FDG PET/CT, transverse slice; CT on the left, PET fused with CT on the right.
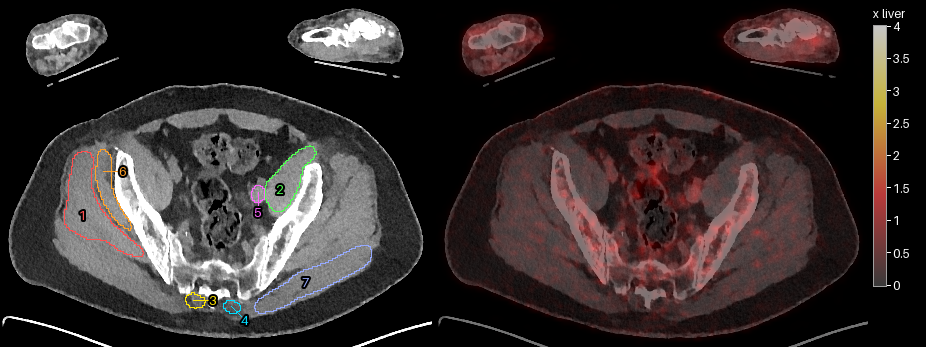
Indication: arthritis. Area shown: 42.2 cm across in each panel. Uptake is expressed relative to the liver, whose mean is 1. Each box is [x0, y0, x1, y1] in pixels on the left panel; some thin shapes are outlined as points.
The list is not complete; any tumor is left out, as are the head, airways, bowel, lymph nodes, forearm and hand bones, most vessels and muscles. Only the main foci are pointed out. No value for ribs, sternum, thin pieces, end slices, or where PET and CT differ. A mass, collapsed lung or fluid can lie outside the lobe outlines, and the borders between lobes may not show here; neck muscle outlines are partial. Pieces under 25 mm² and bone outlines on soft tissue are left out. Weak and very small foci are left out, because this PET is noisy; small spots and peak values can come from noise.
Pelvis.
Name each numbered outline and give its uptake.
1: right gluteus medius, mean uptake 0.2 times the liver's
2: left iliopsoas, mean uptake 0.2 times the liver's
3: right deep back muscles, mean uptake 0.3 times the liver's
4: left deep back muscles
5: left iliac vein
6: right gluteus minimus, mean uptake 0.2 times the liver's
7: left gluteus maximus, mean uptake 0.2 times the liver's
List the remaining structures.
Left iliac artery: [258, 177, 265, 185]
Right iliac artery: [168, 157, 176, 167]
Right iliac vein: [171, 166, 180, 180]
Right gluteus maximus: outline 63,228 94,241 149,277 160,280 176,298 176,307 169,310 144,301 72,261 58,245 58,234; mean uptake 0.2 times the liver's
Left gluteus medius: [292, 160, 371, 265]; mean uptake 0.3 times the liver's
Left gluteus minimus: outline 335,160 344,160 347,169 336,205 324,224 306,236 306,229 325,199 326,166; mean uptake 0.2 times the liver's
Right iliopsoas: [121, 138, 170, 205]; mean uptake 0.2 times the liver's
Left ilium: outline 315,162 321,168 321,202 317,215 301,234 280,272 261,290 267,237 276,220 298,196 304,183 305,167; mean uptake 0.6 times the liver's
Right ilium: [115, 150, 168, 279]; mean uptake 0.6 times the liver's
Sacrum: [167, 233, 266, 307]; mean uptake 0.4 times the liver's